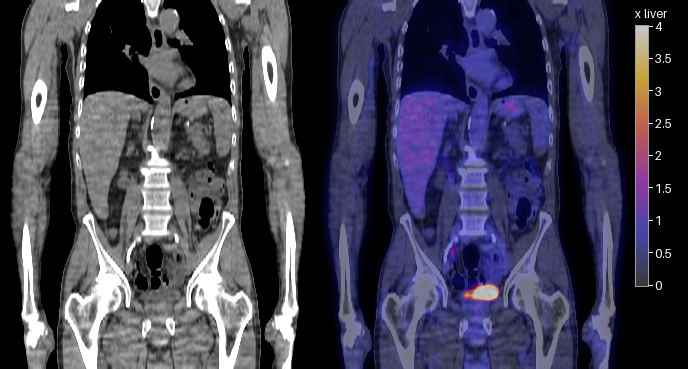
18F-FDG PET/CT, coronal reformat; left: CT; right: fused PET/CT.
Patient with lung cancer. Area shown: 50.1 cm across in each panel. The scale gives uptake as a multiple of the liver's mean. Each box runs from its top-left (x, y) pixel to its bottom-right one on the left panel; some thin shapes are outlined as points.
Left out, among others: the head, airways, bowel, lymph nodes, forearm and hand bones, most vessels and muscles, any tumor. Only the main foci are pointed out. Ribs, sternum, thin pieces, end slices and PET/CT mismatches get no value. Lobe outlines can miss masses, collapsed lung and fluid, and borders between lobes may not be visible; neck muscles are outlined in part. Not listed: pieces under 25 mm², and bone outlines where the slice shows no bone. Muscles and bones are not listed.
The plane lies in the middle of the trunk.
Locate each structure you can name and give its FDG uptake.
Right adrenal gland at (132, 122) to (134, 127). Urinary bladder (141, 291) to (180, 302): peak over 4 x liver, where the scale ends. Liver (80, 91) to (145, 218): mean uptake on this slice 1.1 times the whole liver's mean. The left lower lobe is at (176, 47) to (229, 102), mean uptake 0.2 times the liver's. Right lower lobe, (83, 22) to (151, 102), mean uptake 0.3 times the liver's. Left upper lobe (165, 0) to (224, 65): mean uptake 0.2 times the liver's. The right upper lobe is at (86, 0) to (145, 55), mean uptake 0.2 times the liver's. The pancreas is at (188, 125) to (208, 149), mean uptake 0.5 times the liver's. Spleen (205, 97) to (231, 155): mean uptake 0.7 times the liver's. Stomach (176, 97) to (205, 118): mean uptake 1.0 times the liver's. The myocardium is at (180, 78) to (193, 87). Left atrium, (146, 53) to (177, 80), mean uptake 0.8 times the liver's. Aorta (151, 94) to (170, 140) and (159, 9) to (179, 37): mean uptake 0.8 times the liver's. The left iliac artery is at (175, 235) to (188, 259). Right iliac artery: (127, 241) to (134, 262). Left iliac vein at (167, 225) to (175, 240) and (184, 260) to (190, 274). The right iliac vein is at (134, 222) to (142, 240) and (125, 260) to (131, 274). The inferior vena cava is at (132, 109) to (139, 118). The pulmonary artery is at (176, 31) to (188, 40).